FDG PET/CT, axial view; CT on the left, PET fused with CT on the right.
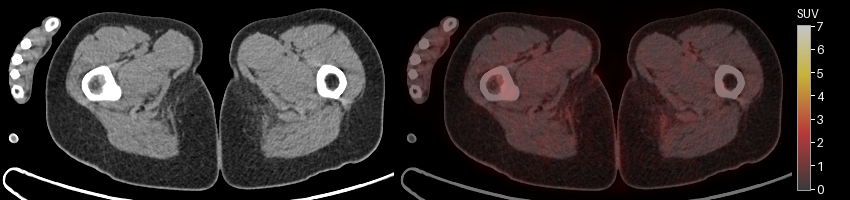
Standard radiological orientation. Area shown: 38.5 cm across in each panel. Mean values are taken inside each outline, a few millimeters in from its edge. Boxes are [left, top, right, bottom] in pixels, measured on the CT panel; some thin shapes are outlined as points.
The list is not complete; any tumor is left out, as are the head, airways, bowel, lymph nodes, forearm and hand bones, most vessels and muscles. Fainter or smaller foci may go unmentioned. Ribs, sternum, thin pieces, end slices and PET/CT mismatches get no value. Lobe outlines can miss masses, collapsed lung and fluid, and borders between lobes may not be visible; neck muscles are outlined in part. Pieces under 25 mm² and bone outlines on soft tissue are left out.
Level of the upper thighs, below the pelvic bones.
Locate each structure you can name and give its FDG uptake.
Left gluteus maximus, [266, 108, 339, 155], SUVmean about 0.5. Right gluteus maximus [97, 109, 174, 155]: SUVmean about 0.6. Left femur, [316, 65, 346, 98], SUVmean about 0.5. Right femur [82, 66, 120, 100]: SUVmean about 0.8.